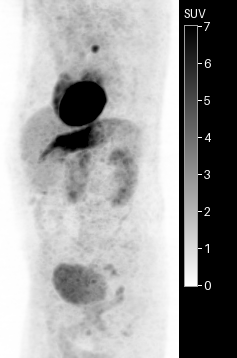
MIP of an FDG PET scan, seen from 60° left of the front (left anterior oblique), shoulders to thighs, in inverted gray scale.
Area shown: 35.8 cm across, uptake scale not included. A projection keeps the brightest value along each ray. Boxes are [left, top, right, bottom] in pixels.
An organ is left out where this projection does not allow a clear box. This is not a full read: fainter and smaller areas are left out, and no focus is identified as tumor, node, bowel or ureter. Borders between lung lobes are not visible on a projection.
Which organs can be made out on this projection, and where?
| Structure | Location | Uptake |
|---|---|---|
| heart | [50, 68, 109, 129] | peak above the display maximum of SUV 7 |
| liver | [19, 106, 104, 199] | around SUV 2.6 as projected |
| spleen | [102, 117, 148, 175] | around SUV 2.0 as projected |
| stomach with its contents | [36, 119, 113, 175] | peak above the display maximum of SUV 7 |
| left kidney | [104, 138, 144, 208] | SUV up to 4.5 here |
| right kidney | [62, 147, 96, 208] | SUV up to 4.9 here |
| bladder | [50, 266, 107, 309] | SUV up to 5.0 here |
A focus of increased uptake lies in the right lung field, in or next to the upper lobe of the right lung, at [90, 44, 100, 53]; SUV up to 6.4 here.